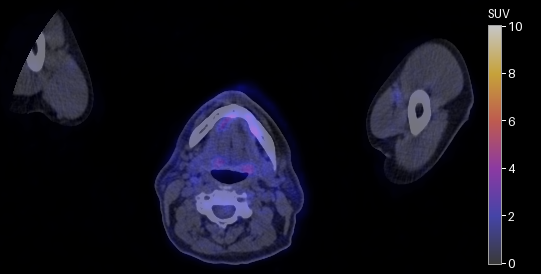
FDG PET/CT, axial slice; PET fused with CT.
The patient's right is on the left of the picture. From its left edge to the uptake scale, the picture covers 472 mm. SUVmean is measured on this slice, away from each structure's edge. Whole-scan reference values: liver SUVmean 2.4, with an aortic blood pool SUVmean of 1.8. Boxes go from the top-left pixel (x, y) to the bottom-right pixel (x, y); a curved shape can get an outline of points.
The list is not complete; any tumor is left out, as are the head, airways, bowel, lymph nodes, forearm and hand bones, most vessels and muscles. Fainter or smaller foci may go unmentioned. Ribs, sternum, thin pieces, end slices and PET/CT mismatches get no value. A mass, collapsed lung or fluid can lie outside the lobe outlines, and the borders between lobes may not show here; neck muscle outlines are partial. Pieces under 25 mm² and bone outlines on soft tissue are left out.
Level of the upper cervical spine.
[{"structure": "left humerus", "location": "(408, 88) to (430, 134)", "uptake": "SUVmean 0.3"}, {"structure": "right humerus", "location": "(27, 36) to (44, 72)", "uptake": "SUVmean 0.3"}, {"structure": "cervical vertebra", "location": "(195, 186) to (251, 228)", "uptake": "SUVmean 1.4"}]